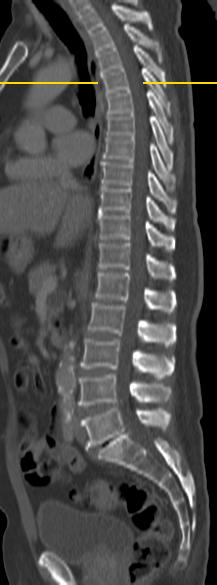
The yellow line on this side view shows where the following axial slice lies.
The line crosses the T5 vertebral body.
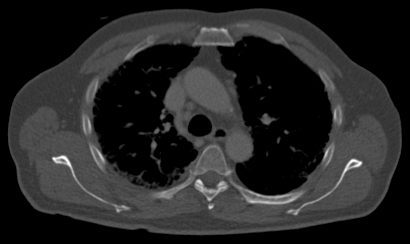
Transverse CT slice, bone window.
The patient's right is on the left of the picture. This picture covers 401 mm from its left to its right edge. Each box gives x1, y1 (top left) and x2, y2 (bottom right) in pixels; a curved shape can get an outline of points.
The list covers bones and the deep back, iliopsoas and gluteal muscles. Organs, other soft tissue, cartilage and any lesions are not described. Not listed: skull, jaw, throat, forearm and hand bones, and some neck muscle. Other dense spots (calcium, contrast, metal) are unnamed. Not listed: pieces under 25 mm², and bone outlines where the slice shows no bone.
[{"structure": "T5 vertebra", "location": "x1=195 y1=145 x2=227 y2=175 and x1=195 y1=183 x2=227 y2=199"}, {"structure": "left 2nd rib", "location": "x1=275 y1=37 x2=287 y2=45"}, {"structure": "left 3rd rib", "location": "x1=319 y1=71 x2=334 y2=91"}, {"structure": "left 4th rib", "location": "x1=333 y1=106 x2=341 y2=125"}, {"structure": "left 5th rib", "location": "x1=322 y1=145 x2=334 y2=167"}, {"structure": "left 6th rib", "location": "outline 230,171 231,179 236,184 256,194 283,196 301,193 292,201 281,204 249,202 228,180"}, {"structure": "right 2nd rib", "location": "x1=124 y1=37 x2=152 y2=59"}, {"structure": "right 3rd rib", "location": "x1=87 y1=79 x2=97 y2=102"}, {"structure": "right 4th rib", "location": "x1=82 y1=116 x2=90 y2=135"}, {"structure": "right 5th rib", "location": "x1=90 y1=145 x2=104 y2=172"}, {"structure": "right 6th rib", "location": "x1=155 y1=169 x2=195 y2=198"}, {"structure": "sternum", "location": "x1=196 y1=28 x2=232 y2=45"}, {"structure": "left scapula", "location": "outline 352,158 359,160 361,164 349,169 330,193 305,205 296,214 288,211 313,201 332,189 347,162"}, {"structure": "right scapula", "location": "outline 59,155 65,155 68,158 72,166 72,168 73,169 74,174 76,178 86,190 109,203 115,204 116,205 124,205 126,207 126,208 125,209 122,209 119,211 117,211 114,206 110,203 104,202 94,197 86,191 85,191 77,183 77,182 73,177 70,169 66,165 64,165 63,164 57,164 53,161 52,158 54,156 58,156"}, {"structure": "left deep back muscles", "location": "x1=216 y1=193 x2=244 y2=215"}, {"structure": "right deep back muscles", "location": "x1=171 y1=191 x2=204 y2=210"}]